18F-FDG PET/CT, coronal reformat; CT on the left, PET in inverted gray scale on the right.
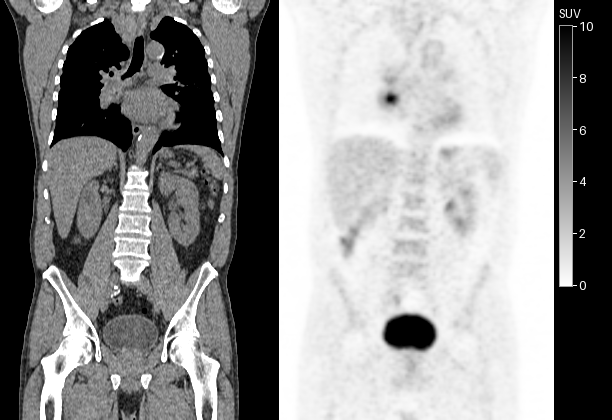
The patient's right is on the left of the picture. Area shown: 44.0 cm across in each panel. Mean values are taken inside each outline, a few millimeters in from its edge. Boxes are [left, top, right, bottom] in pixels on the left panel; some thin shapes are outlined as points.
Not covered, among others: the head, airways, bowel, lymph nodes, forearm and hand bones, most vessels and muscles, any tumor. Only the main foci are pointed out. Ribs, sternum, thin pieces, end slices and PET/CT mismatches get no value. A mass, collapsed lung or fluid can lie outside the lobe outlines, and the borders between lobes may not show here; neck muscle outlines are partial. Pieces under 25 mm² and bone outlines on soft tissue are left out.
The plane lies in the middle of the trunk.
| Structure | Location | Uptake |
|---|---|---|
| left adrenal gland | [155, 163, 162, 170] | - |
| right adrenal gland | [109, 157, 117, 170] | - |
| urinary bladder | [103, 319, 157, 350] | peak above SUV 10, the top of the scale |
| left kidney | [158, 172, 198, 245] | SUVmean 2.0 |
| right kidney | [77, 180, 101, 237] | SUVmean 1.8 |
| liver | [48, 137, 116, 237] | SUVmean 1.8 |
| left lower lobe | [154, 105, 221, 153] | SUVmean 0.4 |
| right lower lobe | [51, 92, 131, 149] | SUVmean 0.5 |
| right middle lobe | [80, 92, 98, 102] | - |
| left upper lobe | [151, 17, 214, 111] | SUVmean 0.7 |
| right upper lobe | [59, 21, 128, 93] | SUVmean 0.6 |
| pancreas | [184, 169, 197, 179] | - |
| spleen | outline 180,144 198,144 199,146 210,148 219,157 223,169 222,175 219,177 213,175 212,169 204,166 202,156 198,155 193,149 183,145 175,147 | SUVmean 1.5 |
| stomach | [159, 148, 173, 156] | - |
| myocardium | [160, 101, 177, 128] | - |
| left atrium | [123, 88, 163, 121] | SUVmean 1.4 |
| aorta | [135, 129, 157, 164] and [146, 43, 163, 57] | SUVmean 1.4 |
| right iliac artery | [109, 287, 119, 295] | - |
| left iliac vein | outline 140,276 146,277 151,291 154,292 159,302 159,312 155,312 152,306 151,294 140,291 135,286 135,281 | SUVmean 1.3 |
| right iliac vein | outline 113,272 117,272 117,280 108,292 108,297 106,298 108,303 103,312 101,312 100,302 107,288 107,281 | SUVmean 1.3 |
| portal and splenic vein | [184, 163, 192, 168] | - |
| pulmonary artery | [105, 79, 131, 93] and [148, 66, 163, 78] | SUVmean 1.6 |
| left gluteus medius | [206, 279, 226, 350] | SUVmean 0.7 |
| right gluteus medius | [29, 283, 51, 351] | SUVmean 0.7 |
| left gluteus minimus | [196, 294, 214, 351] | SUVmean 0.8 |
| right gluteus minimus | [50, 291, 63, 340] | SUVmean 0.8 |
| left iliopsoas | [149, 204, 198, 314] | SUVmean 0.7 |
| right iliopsoas | outline 113,208 116,214 116,224 113,231 113,248 108,276 106,277 106,284 97,308 94,314 88,318 76,303 71,292 66,288 60,272 63,272 73,283 78,282 93,242 105,217 | SUVmean 0.7 |
| left ilium and acetabulum | outline 204,262 209,262 216,275 202,289 195,306 194,323 198,336 195,338 180,338 171,346 168,344 165,349 167,357 165,361 162,361 161,354 166,330 175,313 196,286 201,273 201,266 | SUVmean 1.2 |
| left inferior pubic (ischiopubic) ramus | [140, 373, 150, 387] | - |
| right ilium and acetabulum | outline 51,264 57,268 66,290 94,328 100,352 99,361 95,357 94,346 88,346 88,343 81,338 65,338 66,336 63,335 67,319 62,298 50,281 43,276 | SUVmean 1.2 |
| right inferior pubic (ischiopubic) ramus | [111, 373, 120, 389] | - |
| left clavicle | [179, 0, 187, 3] | - |
| right clavicle | [87, 0, 95, 3] | - |
| left femur | [170, 336, 218, 419] | SUVmean 0.8 |
| right femur | [40, 336, 90, 419] | SUVmean 0.7 |
| left humerus | [212, 0, 241, 14] | SUVmean 0.5 |
| right humerus | [34, 0, 61, 12] | SUVmean 0.6 |
| vertebrae (parts of six levels) | [131, 0, 148, 8] and [125, 172, 146, 188] and [120, 191, 150, 211] and [115, 214, 151, 235] and [112, 236, 148, 258] and [114, 261, 147, 280] | SUVmean 2.2 |
| right ribs | [91, 19, 103, 25] and [73, 30, 80, 36] and [62, 45, 67, 53] and [58, 60, 62, 68] and [55, 77, 59, 83] and [53, 92, 57, 100] and [52, 109, 56, 119] and [48, 133, 52, 143] and [43, 159, 45, 170] and [44, 189, 47, 198] and [46, 217, 48, 222] | - |
| left ribs | [174, 19, 186, 23] and [193, 30, 200, 36] and [204, 47, 209, 53] and [208, 60, 212, 66] and [211, 75, 214, 83] and [213, 94, 218, 102] and [216, 111, 221, 121] and [218, 131, 222, 141] and [225, 156, 228, 166] and [224, 184, 226, 192] and [218, 214, 224, 220] | - |
Increased uptake in or close to the left kidney lies at [167, 202, 172, 209] and [179, 219, 181, 224]; brightest of these: peak SUV 5.1 in this picture.
There is a focus of increased uptake in the chest, right of the midline, next to the right lower lobe and the pulmonary artery (peak above SUV 10, the top of the scale), at [99, 92, 120, 108]. Focal uptake in the chest, right of the midline, next to the pulmonary artery, at [105, 77, 109, 81]: peak SUV 3.3 in this picture.
There is increased uptake at [63, 238, 71, 248] (peak SUV 4.8 in this picture).